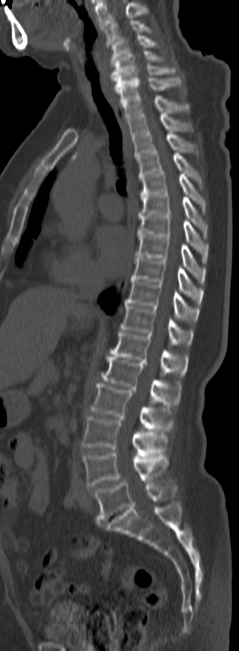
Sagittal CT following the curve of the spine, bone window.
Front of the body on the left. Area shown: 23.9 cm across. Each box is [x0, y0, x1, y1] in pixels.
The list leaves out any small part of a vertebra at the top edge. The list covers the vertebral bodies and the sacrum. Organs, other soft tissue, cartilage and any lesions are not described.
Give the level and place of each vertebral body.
Vertebral bodies, top to bottom:
- C2: [96, 3, 113, 29] (body and dens)
- C3: [106, 25, 117, 41]
- C4: [113, 41, 128, 55]
- C5: [119, 55, 134, 68]
- C6: [116, 69, 137, 84]
- C7: [121, 84, 137, 101]
- T1: [124, 100, 141, 116]
- T2: [129, 117, 147, 134]
- T3: [134, 135, 153, 152]
- T4: [139, 154, 159, 173]
- T5: [142, 174, 165, 194]
- T6: [143, 195, 169, 215]
- T7: [140, 216, 169, 236]
- T8: [139, 237, 169, 257]
- T9: [136, 261, 165, 281]
- T10: [130, 283, 161, 305]
- T11: [124, 309, 155, 332]
- T12: [114, 333, 148, 359]
- L1: [104, 358, 141, 386]
- L2: [95, 386, 129, 416]
- L3: [83, 417, 119, 446]
- L4: [85, 453, 117, 484]
- L5: [97, 483, 129, 517]
- Sacrum and coccyx: [106, 504, 203, 632]